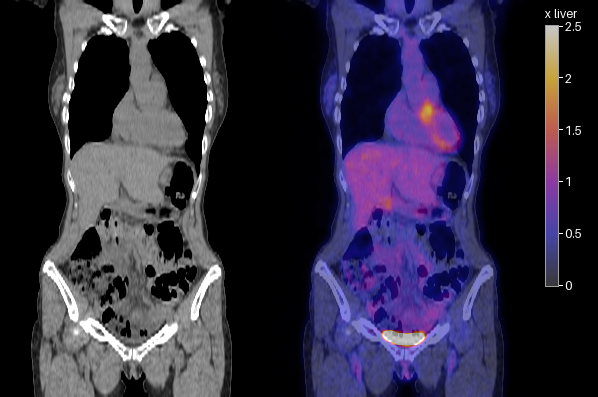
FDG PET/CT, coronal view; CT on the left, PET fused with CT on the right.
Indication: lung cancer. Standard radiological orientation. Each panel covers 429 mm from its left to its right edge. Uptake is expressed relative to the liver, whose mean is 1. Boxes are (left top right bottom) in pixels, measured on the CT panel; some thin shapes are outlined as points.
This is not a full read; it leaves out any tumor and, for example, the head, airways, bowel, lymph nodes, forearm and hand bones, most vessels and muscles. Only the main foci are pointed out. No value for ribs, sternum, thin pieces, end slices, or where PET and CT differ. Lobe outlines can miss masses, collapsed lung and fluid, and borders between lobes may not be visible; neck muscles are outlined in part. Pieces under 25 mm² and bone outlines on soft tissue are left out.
The plane lies in the front part of the trunk.
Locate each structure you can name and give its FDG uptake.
| Structure | Location | Uptake |
|---|---|---|
| bladder | (123 338 145 343) | - |
| liver | (72 141 170 230) | mean uptake on this slice 1.0 times the whole liver's mean |
| lower lobe of the left lung | (187 131 201 171) | - |
| lower lobe of the right lung | (68 109 102 155) | about 0.2 x liver |
| middle lobe of the right lung | (69 88 123 137) | about 0.2 x liver |
| upper lobe of the left lung | (149 31 206 137) | about 0.2 x liver |
| upper lobe of the right lung | (75 34 129 90) | about 0.2 x liver |
| stomach with its contents | (159 166 173 187) | - |
| left lobe of the thyroid | (139 0 148 15) | - |
| right lobe of the thyroid | (128 0 134 18) | - |
| heart muscle | outline 155,106 160,106 161,109 163,106 164,109 170,109 171,113 175,113 181,119 181,124 186,134 183,146 177,146 177,144 181,143 182,131 172,115 162,115 155,122 155,127 160,137 170,146 165,146 161,140 158,140 151,133 146,124 146,116 147,113 152,112 | up to 2.0 x liver |
| right atrium | (112 94 137 137) | about 0.7 x liver |
| left ventricle | (156 116 181 146) | about 0.9 x liver |
| right ventricle | (129 113 164 146) | about 0.7 x liver |
| aorta | (130 50 151 108) | about 0.7 x liver |
| left external iliac artery | (168 309 173 312) | - |
| right external iliac artery | (94 303 99 308) | - |
| left external iliac or femoral vein | (167 313 171 324) | - |
| right external iliac or femoral vein | (95 309 99 318) | - |
| pulmonary trunk | (150 75 166 108) | about 0.7 x liver |
| left gluteus medius | (208 288 219 324) | about 0.2 x liver |
| right gluteus medius | (42 288 53 327) | about 0.3 x liver |
| left gluteus minimus | (201 288 213 327) | about 0.2 x liver |
| right gluteus minimus | (51 281 63 321) | about 0.3 x liver |
| left iliopsoas muscle | (176 281 202 352) | about 0.3 x liver |
| right iliopsoas muscle | (67 281 93 318) and (67 341 81 352) | about 0.4 x liver |
| left pelvic bone | outline 173,322 176,325 174,333 171,333 170,337 167,340 163,340 162,343 155,343 151,349 148,349 141,356 140,362 137,362 137,359 133,358 135,347 140,347 141,344 148,344 151,338 154,338 155,334 158,334 165,325 172,325 | about 0.5 x liver |
| left iliac bone | outline 212,266 217,266 220,274 207,284 200,300 197,318 191,318 194,300 | about 0.4 x liver |
| right pelvic bone | outline 86,319 94,319 119,344 128,347 131,350 130,358 122,358 121,353 108,340 98,340 97,337 93,337 92,333 88,333 81,324 | about 0.5 x liver |
| right iliac bone | outline 48,259 53,263 54,268 73,297 77,309 77,321 73,321 70,318 67,303 58,284 44,271 44,266 | about 0.4 x liver |
| left clavicle | (148 13 167 33) | about 0.4 x liver |
| right clavicle | (103 16 126 33) | about 0.5 x liver |
| right femur | (73 328 79 333) | - |
| right ribs | (99 28 109 33) and (82 44 85 49) and (74 63 77 71) and (69 78 73 90) and (64 94 69 102) and (63 109 68 124) and (65 138 69 152) | - |
| left ribs | (166 25 177 30) and (191 38 195 46) and (200 56 205 68) and (204 75 209 83) and (207 94 211 102) and (206 106 211 121) and (202 138 206 155) | - |
Increased uptake in or close to the bladder lies at (111 331 152 346); peak above the display maximum of 2.5 x liver.